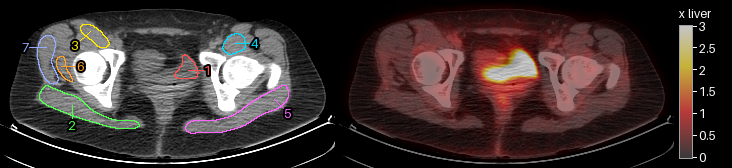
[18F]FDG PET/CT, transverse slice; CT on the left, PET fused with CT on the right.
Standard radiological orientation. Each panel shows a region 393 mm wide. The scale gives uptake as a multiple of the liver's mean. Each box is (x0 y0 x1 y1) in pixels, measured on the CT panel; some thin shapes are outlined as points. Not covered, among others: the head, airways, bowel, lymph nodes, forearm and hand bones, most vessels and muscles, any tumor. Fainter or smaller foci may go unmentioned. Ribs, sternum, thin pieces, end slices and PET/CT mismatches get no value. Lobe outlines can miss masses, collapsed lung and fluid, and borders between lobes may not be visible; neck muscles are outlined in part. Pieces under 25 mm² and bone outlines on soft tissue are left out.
Pelvic level.
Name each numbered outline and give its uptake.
1: urinary bladder, peak above 3 times the liver's mean, the top of the scale
2: right gluteus maximus, mean uptake 0.3 times the liver's
3: right iliopsoas, mean uptake 0.4 times the liver's
4: left iliopsoas, mean uptake 0.4 times the liver's
5: left gluteus maximus, mean uptake 0.3 times the liver's
6: right gluteus minimus
7: right gluteus medius, mean uptake 0.4 times the liver's
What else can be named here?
Left external iliac or femoral artery: (216 38 221 43)
Right external iliac or femoral artery: (107 35 113 40)
Left external iliac or femoral vein: (208 41 215 48)
Right external iliac or femoral vein: (112 38 121 48)
Left acetabulum, superior pubic ramus and ischium: (200 52 238 111); mean uptake 0.5 times the liver's
Right hip bone around the acetabulum: outline 105,49 123,54 123,61 112,82 109,107 104,106 84,88 87,83 103,82 108,78 109,64 102,60 99,53; mean uptake 0.5 times the liver's
Left femur: (223 56 264 88) and (268 64 280 88); mean uptake 0.5 times the liver's
Right femur: (73 51 105 84); mean uptake 0.3 times the liver's
Increased uptake in or close to the urinary bladder lies at (145 50 197 81); peak above 3 times the liver's mean, the top of the scale.